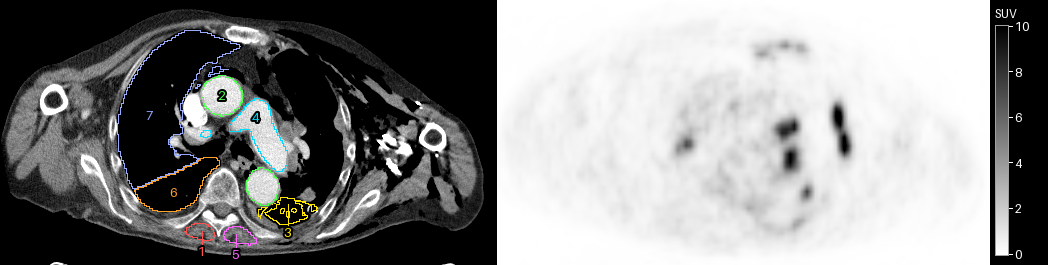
PET/CT with FDG, axial slice; CT on the left, PET in inverted gray scale on the right.
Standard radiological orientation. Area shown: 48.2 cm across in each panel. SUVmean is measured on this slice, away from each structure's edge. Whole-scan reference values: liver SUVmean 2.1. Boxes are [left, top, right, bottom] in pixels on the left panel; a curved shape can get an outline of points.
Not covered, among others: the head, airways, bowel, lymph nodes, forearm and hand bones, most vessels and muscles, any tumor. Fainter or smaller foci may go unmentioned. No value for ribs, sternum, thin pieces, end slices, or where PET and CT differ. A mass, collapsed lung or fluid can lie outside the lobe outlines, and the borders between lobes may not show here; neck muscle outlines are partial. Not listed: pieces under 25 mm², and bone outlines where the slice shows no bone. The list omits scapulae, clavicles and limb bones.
The slice passes through the chest.
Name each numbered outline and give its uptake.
1: right deep back muscles, SUVmean 0.8
2: aorta, SUVmean 1.3, below the liver
3: left lower lobe
4: pulmonary artery, SUVmean 1.3, below the liver
5: left deep back muscles, SUVmean 0.7
6: right lower lobe, SUVmean 0.8, well below the liver
7: right upper lobe, SUVmean 0.5, well below the liver
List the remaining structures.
Left upper lobe: [271, 50, 342, 206]; SUVmean 0.6, well below the liver
Sternum: [226, 26, 262, 43]
Vertebrae (parts of two levels): [204, 169, 239, 206] and [204, 211, 213, 216] and [203, 214, 237, 234]; SUVmean 1.9
Right ribs: [123, 51, 146, 88] and [109, 117, 116, 139] and [111, 155, 120, 173] and [120, 186, 139, 211] and [169, 199, 205, 226]
Left ribs: [340, 100, 350, 126] and [348, 144, 354, 159] and [340, 169, 350, 185] and [317, 200, 334, 222] and [239, 208, 255, 227] and [259, 230, 276, 236]
An area of increased uptake lies in the left lung field, in or next to the left upper lobe, covering [333, 101, 355, 159]; peak above SUV 10, the top of the scale. An area of increased uptake lies in the chest, left of the midline, next to the left upper lobe and the pulmonary artery, covering [277, 116, 304, 176]; peak above SUV 10, the top of the scale. There is a focus of increased uptake in the left lung field, in or next to the left upper lobe (peak SUV 7.2 in this picture), at [303, 184, 315, 201]. Focal uptake in the chest, right of the midline, next to the right upper lobe, at [178, 129, 197, 155]: peak SUV 7.0 in this picture. Focal uptake in the chest, left of the midline, at [260, 50, 270, 56]: peak SUV 3.8 in this picture. There is a focus of increased uptake in the chest, left of the midline, next to the left lower lobe (peak SUV 3.4 in this picture), at [296, 219, 306, 228].